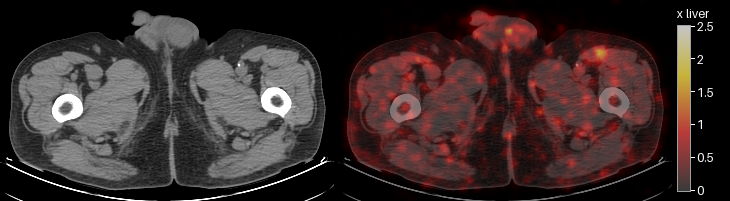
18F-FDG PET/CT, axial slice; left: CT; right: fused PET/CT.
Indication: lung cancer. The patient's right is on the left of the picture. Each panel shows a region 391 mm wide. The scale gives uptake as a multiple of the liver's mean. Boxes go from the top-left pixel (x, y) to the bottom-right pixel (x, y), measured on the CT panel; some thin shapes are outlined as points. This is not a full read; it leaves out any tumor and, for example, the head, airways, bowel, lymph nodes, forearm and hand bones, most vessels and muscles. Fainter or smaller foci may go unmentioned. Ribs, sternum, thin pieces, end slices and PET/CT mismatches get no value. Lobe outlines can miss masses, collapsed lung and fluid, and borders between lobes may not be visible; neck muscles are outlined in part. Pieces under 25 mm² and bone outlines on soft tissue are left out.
Level of the upper thighs, below the pelvic bones.
The left gluteus maximus is at (213, 129) to (291, 176), about 0.2 x liver. Right gluteus maximus (49, 141) to (132, 178): about 0.3 x liver. Left femur (261, 87) to (291, 116): about 0.3 x liver. Right femur, (52, 94) to (82, 122), about 0.4 x liver.